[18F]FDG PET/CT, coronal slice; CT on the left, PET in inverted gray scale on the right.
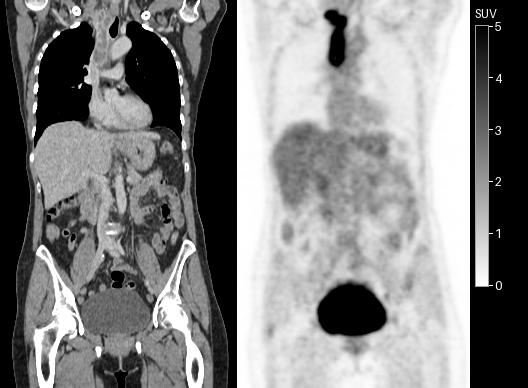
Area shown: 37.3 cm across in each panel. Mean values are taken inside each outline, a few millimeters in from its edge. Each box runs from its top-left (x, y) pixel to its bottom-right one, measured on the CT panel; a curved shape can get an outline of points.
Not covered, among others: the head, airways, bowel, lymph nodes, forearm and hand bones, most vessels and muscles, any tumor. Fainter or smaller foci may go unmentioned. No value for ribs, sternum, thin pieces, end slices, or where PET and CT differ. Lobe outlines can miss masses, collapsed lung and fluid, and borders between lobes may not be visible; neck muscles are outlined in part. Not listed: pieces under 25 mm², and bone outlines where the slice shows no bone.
The plane lies in the middle of the trunk.
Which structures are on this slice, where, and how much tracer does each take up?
Anatomy and uptake:
- Urinary bladder: (81, 294) to (148, 333); peak over SUV 5, where the scale ends
- Liver: (34, 122) to (159, 207); SUVmean about 2.5
- Left lower lobe: (151, 97) to (180, 138); SUVmean about 0.4
- Right lower lobe: (34, 96) to (86, 143); SUVmean about 0.4
- Right middle lobe: (38, 81) to (90, 106); SUVmean about 0.5
- Left upper lobe: (125, 22) to (178, 108); SUVmean about 0.5
- Right upper lobe: (38, 22) to (90, 85); SUVmean about 0.4
- Pancreas: (128, 167) to (141, 185); SUVmean about 2.5
- Stomach: (116, 137) to (154, 170); SUVmean about 2.4
- Myocardium: outline (127, 94) (139, 96) (149, 105) (152, 119) (147, 126) (143, 128) (124, 128) (118, 123) (115, 109) (130, 126) (141, 126) (148, 119) (148, 112) (145, 107) (134, 98) (125, 98) (124, 96); SUVmean about 1.3
- Right atrium: (87, 92) to (112, 123); SUVmean about 1.9
- Left ventricle: (113, 97) to (147, 125); SUVmean about 1.7
- Right ventricle: (106, 114) to (120, 128)
- Aorta: (113, 174) to (126, 215) and (110, 37) to (131, 59) and (104, 88) to (117, 100); SUVmean about 2.1
- Left common iliac artery: (116, 240) to (124, 254)
- Left iliac artery: (144, 277) to (148, 288)
- Right iliac artery: (94, 255) to (103, 269)
- Left common iliac vein: (108, 240) to (119, 258)
- Left iliac vein: (148, 287) to (152, 293)
- Right iliac vein: outline (101, 240) (105, 240) (106, 243) (100, 253) (100, 258) (93, 268) (93, 275) (87, 282) (87, 277)
- Inferior vena cava: (92, 174) to (108, 237) and (94, 124) to (101, 130)
- Portal and splenic vein: (101, 176) to (106, 181) and (126, 176) to (130, 181)
- Pulmonary artery: (99, 64) to (123, 80); SUVmean about 2.0
- Left gluteus medius: (189, 253) to (206, 308); SUVmean about 1.1
- Right gluteus medius: (24, 259) to (46, 329); SUVmean about 1.1
- Left gluteus minimus: (179, 266) to (195, 312); SUVmean about 1.0
- Right gluteus minimus: (38, 274) to (55, 323); SUVmean about 0.9
- Left iliopsoas: (137, 244) to (178, 293) and (179, 336) to (184, 344); SUVmean about 1.3
- Right iliopsoas: (54, 236) to (93, 291); SUVmean about 1.3
- Left ilium and acetabulum: outline (183, 240) (190, 240) (194, 250) (182, 262) (180, 276) (178, 277) (178, 290) (176, 293) (180, 303) (176, 306) (167, 306) (164, 310) (158, 312) (156, 315) (157, 325) (155, 327) (152, 320) (154, 307) (160, 292) (165, 288) (177, 263); SUVmean about 1.3
- Left inferior pubic (ischiopubic) ramus: (135, 341) to (140, 353)
- Right ilium and acetabulum: outline (40, 246) (46, 247) (56, 273) (72, 292) (74, 305) (83, 328) (81, 335) (77, 324) (75, 325) (70, 318) (52, 314) (52, 309) (56, 303) (54, 279) (47, 262) (36, 254); SUVmean about 1.1
- Right inferior pubic (ischiopubic) ramus: (95, 347) to (100, 357)
- Left clavicle: (142, 11) to (148, 20)
- Right clavicle: (72, 6) to (80, 16)
- Left femur: outline (165, 306) (180, 306) (186, 315) (190, 338) (202, 358) (202, 381) (200, 387) (188, 387) (185, 366) (187, 355) (185, 336) (168, 323) (165, 327) (162, 325) (160, 309); SUVmean about 0.6
- Right femur: (34, 313) to (75, 387); SUVmean about 0.6
- Left humerus: (179, 0) to (198, 21); SUVmean about 0.7
- Right humerus: (25, 0) to (46, 10); SUVmean about 0.6
- Vertebra: (109, 231) to (112, 233)
- Right ribs: (71, 22) to (79, 29) and (52, 32) to (58, 36) and (42, 43) to (46, 50) and (38, 52) to (41, 59) and (35, 66) to (37, 74) and (34, 82) to (37, 93) and (33, 103) to (36, 113) and (32, 127) to (35, 136) and (30, 152) to (32, 160) and (37, 184) to (39, 190)
- Left ribs: (142, 24) to (152, 31) and (160, 37) to (166, 44) and (171, 49) to (175, 55) and (176, 62) to (178, 68) and (179, 75) to (181, 83) and (181, 96) to (183, 104) and (179, 114) to (183, 125) and (181, 141) to (185, 149) and (184, 163) to (188, 170)
On PET there is increased uptake at (81, 283) to (148, 335), in or next to the urinary bladder (peak over SUV 5, where the scale ends).
An area of increased uptake lies in the chest, near the midline, next to the right upper lobe, covering (87, 9) to (109, 66); peak over SUV 5, where the scale ends.